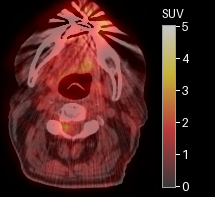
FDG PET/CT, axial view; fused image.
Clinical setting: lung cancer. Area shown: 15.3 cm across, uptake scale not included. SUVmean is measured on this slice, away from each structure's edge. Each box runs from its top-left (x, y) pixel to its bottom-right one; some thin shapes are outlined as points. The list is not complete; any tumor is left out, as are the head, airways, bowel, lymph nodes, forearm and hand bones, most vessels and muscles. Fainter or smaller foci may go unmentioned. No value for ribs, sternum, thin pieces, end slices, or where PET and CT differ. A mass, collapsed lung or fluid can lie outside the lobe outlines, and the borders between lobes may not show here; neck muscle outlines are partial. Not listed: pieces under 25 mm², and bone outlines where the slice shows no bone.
Level of the upper cervical spine.
| Structure | Location |
|---|---|
| cervical vertebrae (parts of two levels) | (63, 103) to (82, 113) and (58, 109) to (68, 121) and (77, 109) to (85, 119) and (48, 120) to (68, 136) and (85, 120) to (97, 128) and (80, 126) to (96, 138) |